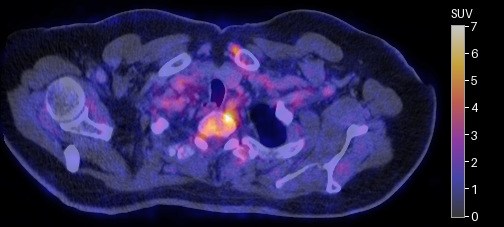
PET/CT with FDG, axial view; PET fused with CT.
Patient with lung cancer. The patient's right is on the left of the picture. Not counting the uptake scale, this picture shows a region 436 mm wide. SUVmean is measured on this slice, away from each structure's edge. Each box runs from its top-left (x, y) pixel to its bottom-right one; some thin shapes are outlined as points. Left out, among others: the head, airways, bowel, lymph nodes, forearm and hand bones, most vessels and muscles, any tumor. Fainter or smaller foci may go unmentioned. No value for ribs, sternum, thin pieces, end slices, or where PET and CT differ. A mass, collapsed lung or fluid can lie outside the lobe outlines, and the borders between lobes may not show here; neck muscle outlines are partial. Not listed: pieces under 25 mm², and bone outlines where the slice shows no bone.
Level of the thoracic inlet.
Outlined structures:
Left upper lobe: (260, 108) to (283, 145)
Left thyroid lobe: (212, 64) to (241, 88); SUVmean 1.8
Right thyroid lobe: (193, 64) to (211, 78)
Left deep back muscles: (221, 157) to (251, 182); SUVmean 1.5
Right deep back muscles: (178, 154) to (210, 177); SUVmean 1.3
Left clavicle: (235, 50) to (259, 70); SUVmean 2.1
Right clavicle: (158, 53) to (190, 77); SUVmean 1.2
Right humerus: (45, 77) to (86, 124); SUVmean 0.9
Left scapula: outline (352, 124) (365, 125) (367, 129) (350, 140) (333, 169) (332, 177) (339, 185) (338, 190) (327, 190) (327, 172) (316, 164) (276, 186) (278, 180) (308, 163) (324, 164) (330, 160) (341, 149); SUVmean 1.4
Right scapula: (60, 108) to (111, 139) and (64, 145) to (79, 171); SUVmean 1.3
Vertebrae (parts of two levels): (198, 112) to (234, 136) and (195, 138) to (207, 145) and (224, 138) to (251, 160) and (195, 143) to (207, 148) and (178, 144) to (193, 157); SUVmean 4.2 outside the focus
Right ribs: (152, 118) to (166, 133) and (169, 148) to (175, 154)
Left ribs: (275, 103) to (291, 123) and (242, 137) to (302, 157)
There is a focus of increased uptake at the edge of the spine (peak above SUV 7, the top of the scale), at (222, 110) to (235, 127). Focal uptake in the lower neck or upper chest, left of the midline, next to the left clavicle, at (233, 47) to (236, 53): peak SUV 5.3 in this picture. At the edge of a vertebra, degenerative change or muscle can take up FDG; infection, inflammation or a tumor can look the same.